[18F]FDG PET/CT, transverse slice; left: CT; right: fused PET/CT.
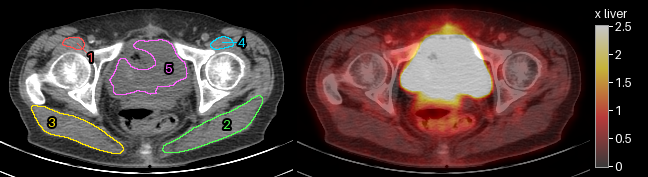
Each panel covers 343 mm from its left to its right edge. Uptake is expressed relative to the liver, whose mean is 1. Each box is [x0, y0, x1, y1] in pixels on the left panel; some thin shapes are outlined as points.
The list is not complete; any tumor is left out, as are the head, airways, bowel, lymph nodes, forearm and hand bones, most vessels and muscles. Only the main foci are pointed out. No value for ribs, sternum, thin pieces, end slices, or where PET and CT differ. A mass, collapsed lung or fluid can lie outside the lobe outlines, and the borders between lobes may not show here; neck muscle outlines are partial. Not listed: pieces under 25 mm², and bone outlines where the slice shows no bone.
Pelvic level.
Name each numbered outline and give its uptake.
1: right iliopsoas
2: left gluteus maximus, mean uptake 0.3 times the liver's
3: right gluteus maximus, mean uptake 0.3 times the liver's
4: left iliopsoas
5: urinary bladder, peak above 2.5 times the liver's mean, the top of the scale
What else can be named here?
Left femoral artery: [201, 33, 208, 40]
Right femoral artery: [88, 35, 94, 42]
Right femoral vein: [95, 40, 101, 44]
Left acetabulum, superior pubic ramus and ischium: outline 175,44 213,52 200,67 200,73 214,85 225,88 228,93 203,112 199,111 201,97 194,66 178,54; mean uptake 0.5 times the liver's
Right acetabulum, superior pubic ramus and ischium: outline 119,43 121,46 116,56 105,62 99,70 93,92 96,113 92,113 68,93 84,83 94,71 93,64 86,56 88,51; mean uptake 0.6 times the liver's
Coccyx or lowest sacrum: [142, 146, 148, 153]
Left femur: [205, 51, 245, 90]; mean uptake 0.2 times the liver's
Right femur: [26, 52, 90, 103]; mean uptake 0.3 times the liver's